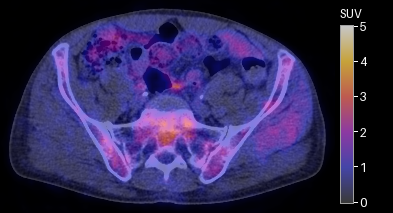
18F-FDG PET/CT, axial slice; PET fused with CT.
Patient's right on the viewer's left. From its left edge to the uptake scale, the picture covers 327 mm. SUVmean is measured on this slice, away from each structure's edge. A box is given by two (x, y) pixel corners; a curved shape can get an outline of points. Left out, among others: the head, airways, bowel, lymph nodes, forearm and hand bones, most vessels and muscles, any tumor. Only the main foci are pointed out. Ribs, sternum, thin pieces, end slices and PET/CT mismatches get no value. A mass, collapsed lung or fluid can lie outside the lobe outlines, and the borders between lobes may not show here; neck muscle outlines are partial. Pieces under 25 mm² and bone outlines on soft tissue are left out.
Pelvis.
| Structure | Location | Uptake |
|---|---|---|
| left iliac artery | (198, 91)-(205, 98) | - |
| right iliac artery | (135, 84)-(145, 92) | - |
| left iliac vein | (192, 100)-(210, 116) | - |
| right iliac vein | (129, 93)-(144, 109) | - |
| left deep back muscles | (171, 170)-(194, 190) | SUVmean 0.7 |
| right deep back muscles | (134, 168)-(160, 189) | SUVmean 0.7 |
| left gluteus maximus | outline (294, 147) (304, 147) (307, 153) (293, 169) (237, 189) (215, 189) (232, 171) (262, 164) | SUVmean 0.5 |
| right gluteus maximus | (29, 131)-(111, 189) | SUVmean 0.5 |
| left gluteus medius | outline (298, 79) (304, 79) (310, 90) (310, 116) (305, 129) (287, 143) (266, 150) (245, 163) (235, 164) (235, 154) (255, 131) (291, 106) | SUVmean 1.5 |
| right gluteus medius | (31, 79)-(97, 156) | SUVmean 0.6 |
| left gluteus minimus | (265, 87)-(293, 121) | - |
| right gluteus minimus | outline (51, 62) (54, 65) (57, 89) (71, 113) (64, 110) (49, 92) (48, 67) | - |
| left iliopsoas | (205, 65)-(276, 123) | SUVmean 0.6 |
| right iliopsoas | (69, 67)-(133, 119) | SUVmean 0.6 |
| left ilium | outline (280, 48) (294, 57) (284, 96) (245, 137) (224, 172) (210, 183) (203, 183) (200, 180) (201, 168) (226, 138) (228, 128) (253, 119) (271, 96) | SUVmean 1.6 |
| right ilium | outline (61, 42) (68, 44) (67, 70) (71, 92) (86, 113) (95, 120) (108, 122) (108, 135) (130, 170) (127, 180) (120, 180) (108, 169) (80, 117) (61, 95) (57, 64) (52, 55) (52, 50) | SUVmean 1.6 |
| sacrum | (108, 108)-(227, 180) | SUVmean 1.7 |